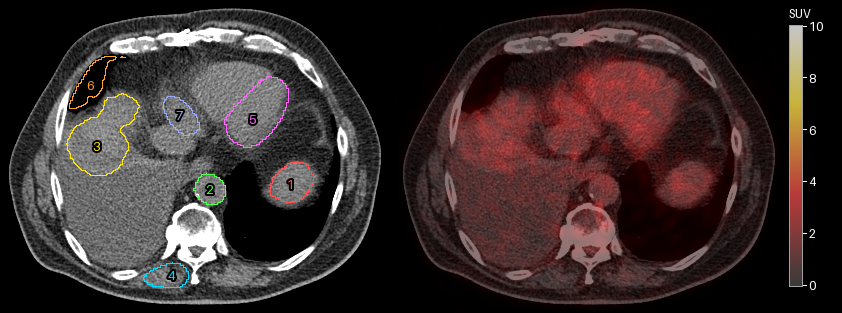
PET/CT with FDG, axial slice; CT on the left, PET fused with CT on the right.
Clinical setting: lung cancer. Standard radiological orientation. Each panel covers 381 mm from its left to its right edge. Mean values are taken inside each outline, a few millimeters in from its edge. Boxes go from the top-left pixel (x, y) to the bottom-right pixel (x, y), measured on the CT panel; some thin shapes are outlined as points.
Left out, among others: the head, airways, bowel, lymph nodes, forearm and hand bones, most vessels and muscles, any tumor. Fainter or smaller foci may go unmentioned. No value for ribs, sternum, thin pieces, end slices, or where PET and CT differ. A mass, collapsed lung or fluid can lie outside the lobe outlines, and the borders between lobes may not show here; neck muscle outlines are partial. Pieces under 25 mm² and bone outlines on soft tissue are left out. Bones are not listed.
Level of the lung bases and upper abdomen.
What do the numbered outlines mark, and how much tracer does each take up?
1: spleen, SUVmean 1.9, similar to the liver
2: aorta, SUVmean 1.8, similar to the liver
3: liver, SUVmean 2.0
4: right deep back muscles, SUVmean 0.5
5: myocardium, SUVmean 2.3, above the liver
6: right middle lobe, SUVmean 0.5, well below the liver
7: right atrium, SUVmean 2.4, above the liver
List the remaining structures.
Left lower lobe: (224, 153) to (338, 259); SUVmean 0.5, well below the liver
Right ventricle: (187, 62) to (268, 119); SUVmean 2.4, above the liver
Inferior vena cava: (152, 125) to (194, 155); SUVmean 1.8, similar to the liver
Left deep back muscles: (201, 263) to (256, 286); SUVmean 0.8